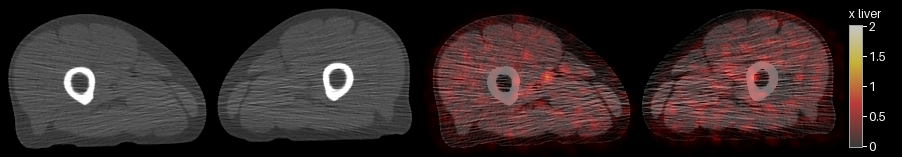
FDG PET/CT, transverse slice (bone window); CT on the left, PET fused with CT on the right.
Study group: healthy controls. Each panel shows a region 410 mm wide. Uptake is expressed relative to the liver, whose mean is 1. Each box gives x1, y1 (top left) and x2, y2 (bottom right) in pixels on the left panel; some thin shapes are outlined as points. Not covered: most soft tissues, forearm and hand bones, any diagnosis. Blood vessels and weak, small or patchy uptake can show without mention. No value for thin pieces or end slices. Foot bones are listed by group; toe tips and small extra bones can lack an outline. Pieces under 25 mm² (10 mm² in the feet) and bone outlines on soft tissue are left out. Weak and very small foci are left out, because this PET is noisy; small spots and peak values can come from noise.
Thigh level.
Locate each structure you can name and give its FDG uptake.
| Structure | Location | Uptake |
|---|---|---|
| left femur | x1=322 y1=62 x2=354 y2=101 | mean uptake 0.2 times the liver's |
| right femur | x1=63 y1=66 x2=95 y2=105 | mean uptake 0.1 times the liver's |